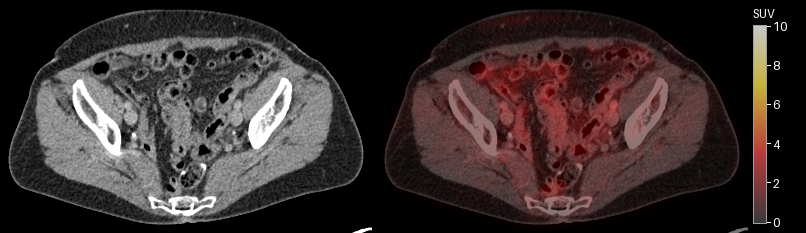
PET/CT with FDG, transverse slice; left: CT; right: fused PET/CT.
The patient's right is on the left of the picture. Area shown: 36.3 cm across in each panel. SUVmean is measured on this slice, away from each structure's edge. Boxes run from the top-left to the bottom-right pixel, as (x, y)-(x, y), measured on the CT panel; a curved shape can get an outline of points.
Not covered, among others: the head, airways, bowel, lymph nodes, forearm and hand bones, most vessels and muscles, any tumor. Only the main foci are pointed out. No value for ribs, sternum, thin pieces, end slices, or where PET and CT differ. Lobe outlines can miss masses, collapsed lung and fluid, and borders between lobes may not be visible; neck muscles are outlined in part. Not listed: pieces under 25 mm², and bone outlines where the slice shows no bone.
Pelvis.
[{"structure": "left iliac artery", "location": "(234, 99)-(240, 109)"}, {"structure": "right iliac artery", "location": "(124, 101)-(131, 109)"}, {"structure": "left iliac vein", "location": "(229, 108)-(242, 124)"}, {"structure": "right iliac vein", "location": "(124, 110)-(136, 124)"}, {"structure": "left gluteus maximus", "location": "outline (291, 145) (314, 145) (316, 155) (308, 163) (271, 178) (237, 200) (221, 203) (221, 196) (241, 176)", "uptake": "SUVmean about 0.6"}, {"structure": "right gluteus maximus", "location": "outline (49, 148) (77, 151) (107, 165) (133, 181) (147, 198) (148, 206) (138, 206) (105, 187) (63, 174) (47, 161) (46, 150)", "uptake": "SUVmean about 0.7"}, {"structure": "left gluteus medius", "location": "(269, 85)-(328, 149)", "uptake": "SUVmean about 0.9"}, {"structure": "right gluteus medius", "location": "(37, 93)-(105, 157)", "uptake": "SUVmean about 0.9"}, {"structure": "left gluteus minimus", "location": "outline (298, 85) (308, 85) (310, 92) (299, 112) (274, 134) (275, 128) (291, 106)", "uptake": "SUVmean about 0.8"}, {"structure": "right gluteus minimus", "location": "outline (60, 88) (68, 91) (74, 110) (91, 128) (96, 140) (69, 120) (55, 95) (55, 91)", "uptake": "SUVmean about 1.0"}, {"structure": "left iliopsoas", "location": "outline (288, 65) (296, 67) (297, 74) (280, 78) (273, 92) (253, 114) (244, 112) (241, 106) (244, 95) (271, 71)", "uptake": "SUVmean about 0.9"}, {"structure": "right iliopsoas", "location": "outline (69, 71) (93, 76) (111, 88) (122, 101) (119, 118) (109, 117) (82, 81) (64, 80) (63, 76)", "uptake": "SUVmean about 0.9"}, {"structure": "left ilium", "location": "(249, 78)-(291, 147)", "uptake": "SUVmean about 1.2"}, {"structure": "right ilium", "location": "(72, 81)-(120, 155)", "uptake": "SUVmean about 1.1"}, {"structure": "sacrum", "location": "(149, 196)-(214, 215)", "uptake": "SUVmean about 0.9"}]